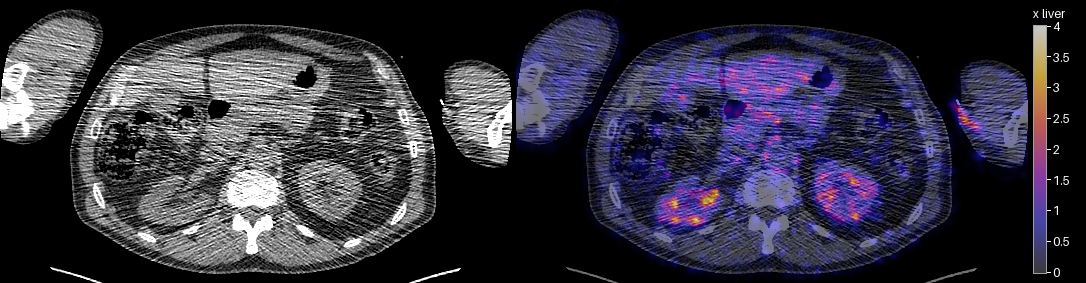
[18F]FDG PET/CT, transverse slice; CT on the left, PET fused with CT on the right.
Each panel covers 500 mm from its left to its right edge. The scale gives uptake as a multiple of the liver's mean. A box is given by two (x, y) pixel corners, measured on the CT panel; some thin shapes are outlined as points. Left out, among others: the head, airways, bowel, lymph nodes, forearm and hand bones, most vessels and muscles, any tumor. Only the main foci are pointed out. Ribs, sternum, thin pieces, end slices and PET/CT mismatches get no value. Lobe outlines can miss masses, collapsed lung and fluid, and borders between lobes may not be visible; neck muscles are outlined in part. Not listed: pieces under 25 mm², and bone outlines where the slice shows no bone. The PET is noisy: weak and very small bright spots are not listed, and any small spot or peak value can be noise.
The slice passes through the abdomen.
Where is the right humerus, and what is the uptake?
At (3, 90)-(33, 134); mean uptake 0.1 times the liver's.
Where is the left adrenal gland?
At (285, 138)-(301, 146).
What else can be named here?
Right kidney: (138, 175)-(212, 226); mean uptake 1.4 times the liver's
Left deep back muscles: (260, 225)-(331, 263); mean uptake 0.2 times the liver's
Right deep back muscles: (169, 225)-(245, 261); mean uptake 0.2 times the liver's
Right ribs: (91, 120)-(100, 136) and (94, 183)-(103, 207) and (183, 225)-(200, 233) and (138, 233)-(154, 241)
Left humerus: (487, 101)-(511, 147); mean uptake 0.3 times the liver's
Stomach: (285, 64)-(329, 100); mean uptake 0.6 times the liver's; in or next to it: peak uptake 2.4 times the liver's mean
Aorta: (245, 142)-(277, 168); mean uptake 0.7 times the liver's
Left ribs: (400, 110)-(408, 122) and (409, 142)-(416, 156) and (391, 205)-(405, 224) and (298, 225)-(313, 235) and (345, 239)-(360, 246)
Gallbladder: (149, 84)-(180, 114); mean uptake 0.9 times the liver's
Inferior vena cava: (218, 147)-(237, 161)
Portal and splenic vein: (288, 129)-(301, 135)
Left kidney: (299, 161)-(360, 220); mean uptake 1.3 times the liver's
Liver: (123, 49)-(315, 108); mean uptake on this slice 0.9 times the whole liver's mean
Pancreas: (218, 101)-(314, 143); mean uptake 1.0 times the liver's
Vertebrae (parts of two levels): (228, 170)-(277, 207) and (232, 214)-(242, 229) and (263, 216)-(271, 227) and (237, 220)-(268, 253); mean uptake 0.7 times the liver's
On PET there is increased uptake at (312, 190)-(317, 200), (333, 176)-(343, 184) and (335, 213)-(342, 220), in or next to the left kidney (brightest of these: peak uptake 3.2 times the liver's mean). On PET there is increased uptake at (153, 198)-(161, 209), (171, 216)-(185, 224) and (185, 188)-(202, 206), in or next to the right kidney (brightest of these: peak above 4 times the liver's mean, the top of the scale).
A focus of increased uptake lies in or next to an arm or hand, at (444, 114)-(460, 127); peak uptake 3.2 times the liver's mean.